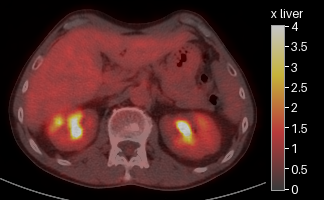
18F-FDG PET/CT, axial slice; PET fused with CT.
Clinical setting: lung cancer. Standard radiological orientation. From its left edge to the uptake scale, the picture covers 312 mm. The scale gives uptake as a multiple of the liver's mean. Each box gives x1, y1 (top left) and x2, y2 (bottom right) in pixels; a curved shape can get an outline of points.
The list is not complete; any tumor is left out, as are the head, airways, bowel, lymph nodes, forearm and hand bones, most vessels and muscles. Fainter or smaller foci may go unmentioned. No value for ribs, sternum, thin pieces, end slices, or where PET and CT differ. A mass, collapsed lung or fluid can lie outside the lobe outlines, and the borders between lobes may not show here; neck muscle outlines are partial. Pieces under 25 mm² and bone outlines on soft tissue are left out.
Abdominal level.
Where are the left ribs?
At x1=240 y1=88 x2=244 y2=98 and x1=242 y1=118 x2=247 y2=131 and x1=223 y1=151 x2=233 y2=162 and x1=194 y1=167 x2=206 y2=171.
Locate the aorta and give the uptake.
At x1=129 y1=86 x2=148 y2=105; mean uptake 0.8 times the liver's.
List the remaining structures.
Left psoas: x1=151 y1=131 x2=156 y2=144
Right psoas: x1=98 y1=125 x2=105 y2=144
Vertebrae (parts of two levels): x1=108 y1=108 x2=150 y2=167 and outline 117,156 122,157 128,163 132,158 138,157 141,166 137,164 131,166 127,171 129,177 125,178 125,166 121,163 114,163; mean uptake 0.7 times the liver's
Spleen: x1=215 y1=67 x2=239 y2=121; mean uptake 0.6 times the liver's
Right deep back muscles: x1=70 y1=156 x2=122 y2=182; mean uptake 0.4 times the liver's
Right kidney: x1=48 y1=107 x2=97 y2=149; mean uptake 2.0 times the liver's
Pancreas: outline 156,66 165,71 174,84 195,86 202,90 209,107 180,106 163,89 161,75 155,69; mean uptake 0.7 times the liver's
Stomach: x1=166 y1=44 x2=200 y2=85; mean uptake 0.8 times the liver's
Inferior vena cava: x1=98 y1=77 x2=122 y2=96; mean uptake 0.8 times the liver's
Liver: x1=24 y1=24 x2=193 y2=131 and x1=114 y1=73 x2=123 y2=80; mean uptake on this slice 1.0 times the whole liver's mean
Left deep back muscles: x1=134 y1=159 x2=189 y2=183; mean uptake 0.4 times the liver's
Right ribs: x1=32 y1=61 x2=38 y2=69 and x1=23 y1=81 x2=27 y2=92 and x1=18 y1=108 x2=22 y2=121 and x1=30 y1=140 x2=39 y2=153 and x1=57 y1=159 x2=69 y2=164
Left adrenal gland: x1=157 y1=95 x2=170 y2=102
Left kidney: x1=160 y1=112 x2=219 y2=157; mean uptake 1.2 times the liver's
On PET there is increased uptake at x1=176 y1=120 x2=192 y2=143, in or next to the left kidney (peak over 4 x liver, where the scale ends). Increased uptake in or close to the right kidney lies at x1=52 y1=116 x2=63 y2=129 and x1=67 y1=112 x2=82 y2=139; brightest of these: peak over 4 x liver, where the scale ends.